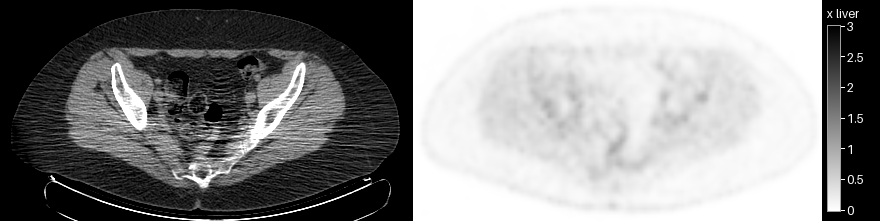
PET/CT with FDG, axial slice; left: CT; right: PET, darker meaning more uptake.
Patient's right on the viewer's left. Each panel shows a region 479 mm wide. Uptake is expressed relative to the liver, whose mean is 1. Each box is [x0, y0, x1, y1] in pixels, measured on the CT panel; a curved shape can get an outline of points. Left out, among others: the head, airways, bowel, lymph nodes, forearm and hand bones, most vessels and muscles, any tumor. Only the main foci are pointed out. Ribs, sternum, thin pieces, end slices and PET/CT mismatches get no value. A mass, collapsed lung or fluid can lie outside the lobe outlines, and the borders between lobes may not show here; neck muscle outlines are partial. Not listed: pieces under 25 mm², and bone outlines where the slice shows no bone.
The slice passes through the pelvis.
| Structure | Location | Uptake |
|---|---|---|
| left external iliac artery | [255, 75, 259, 80] | - |
| right external iliac artery | [155, 78, 160, 84] | - |
| left external iliac vein | [245, 92, 255, 103] | - |
| right external iliac vein | [154, 90, 162, 101] | - |
| left gluteus maximus | outline 315,126 326,128 326,137 317,147 275,162 248,177 235,176 233,172 236,167 278,139 | mean uptake 0.3 times the liver's |
| right gluteus maximus | outline 71,116 99,124 150,151 167,166 173,180 165,182 120,158 79,143 69,130 | mean uptake 0.4 times the liver's |
| left gluteus medius | [284, 69, 341, 130] | mean uptake 0.3 times the liver's |
| right gluteus medius | [69, 63, 126, 130] | mean uptake 0.5 times the liver's |
| left gluteus minimus | outline 311,66 321,69 315,85 310,94 288,113 288,109 303,88 306,71 | mean uptake 0.4 times the liver's |
| right gluteus minimus | outline 102,61 107,62 109,66 109,84 123,116 112,107 102,91 99,79 | - |
| left iliopsoas | [256, 57, 300, 103] | mean uptake 0.4 times the liver's |
| right iliopsoas | [114, 53, 152, 100] | mean uptake 0.5 times the liver's |
| left ilium | outline 301,63 304,64 304,75 296,98 277,125 252,148 244,151 243,145 249,138 260,111 286,90 | mean uptake 0.6 times the liver's |
| right ilium | [111, 63, 146, 129] | mean uptake 0.7 times the liver's |
| sacrum | outline 240,146 242,154 229,171 211,177 205,187 186,176 181,178 172,171 176,168 186,170 192,163 219,163 224,158 232,157 | mean uptake 0.4 times the liver's |